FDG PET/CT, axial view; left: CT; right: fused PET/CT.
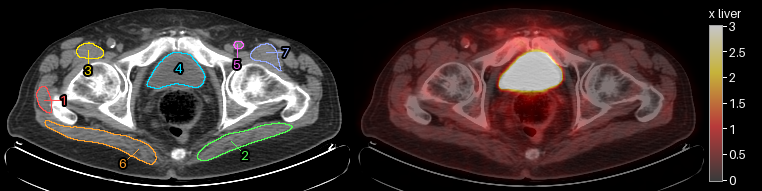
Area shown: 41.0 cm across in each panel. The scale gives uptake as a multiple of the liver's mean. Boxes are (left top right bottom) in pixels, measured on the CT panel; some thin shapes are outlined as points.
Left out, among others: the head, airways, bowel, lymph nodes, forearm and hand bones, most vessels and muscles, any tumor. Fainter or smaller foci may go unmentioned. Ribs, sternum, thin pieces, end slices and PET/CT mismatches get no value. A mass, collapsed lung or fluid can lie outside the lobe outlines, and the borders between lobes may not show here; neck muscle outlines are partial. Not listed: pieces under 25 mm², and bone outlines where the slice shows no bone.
Pelvic level.
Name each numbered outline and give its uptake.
1: right gluteus medius, about 0.4 x liver
2: left gluteus maximus, about 0.3 x liver
3: right iliopsoas muscle, about 0.4 x liver
4: bladder, peak above the display maximum of 3 x liver
5: left femoral artery
6: right gluteus maximus, about 0.3 x liver
7: left iliopsoas muscle, about 0.3 x liver
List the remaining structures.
Right femoral artery: (107 39 114 47)
Left femoral vein: (224 44 233 52)
Right femoral vein: (116 44 123 51)
Left pelvic bone: outline 186,37 197,39 209,50 239,63 238,69 229,78 228,85 256,104 256,108 249,115 221,127 224,111 223,76 218,67 203,64 191,53 178,49 178,40; about 0.4 x liver
Right pelvic bone: outline 164,37 173,40 173,47 162,52 150,63 136,66 129,74 129,113 132,127 103,113 99,107 125,85 123,77 113,64; about 0.5 x liver
Coccyx or lowest sacrum: (171 150 184 159)
Left femur: (231 63 308 121); about 0.1 x liver
Right femur: (52 62 120 123); about 0.2 x liver